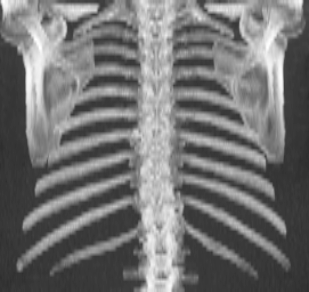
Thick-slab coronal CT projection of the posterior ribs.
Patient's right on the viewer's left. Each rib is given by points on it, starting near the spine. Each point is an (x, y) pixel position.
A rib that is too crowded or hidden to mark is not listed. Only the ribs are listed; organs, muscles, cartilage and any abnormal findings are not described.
Right 1st rib: (126, 8) (105, 10)
Right 2nd rib: (126, 20) (84, 27)
Right 3rd rib: (126, 33) (105, 31) (84, 37)
Right 4th rib: (126, 52) (105, 49)
Right 5th rib: (126, 72) (105, 68)
Right 6th rib: (126, 89) (105, 89) (85, 96)
Right 7th rib: (126, 112) (105, 114) (85, 118)
Right 8th rib: (126, 135) (105, 139) (84, 143)
Right 9th rib: (126, 154) (105, 162) (84, 167)
Right 10th rib: (125, 178) (105, 185) (85, 191)
Right 11th rib: (127, 201) (107, 208) (88, 217)
Right 12th rib: (132, 234) (112, 243) (91, 250)
Left 1st rib: (184, 11) (205, 14)
Left 2nd rib: (185, 22) (226, 30)
Left 3rd rib: (184, 38) (205, 35) (226, 41)
Left 4th rib: (184, 53) (205, 51)
Left 5th rib: (185, 72) (206, 72)
Left 6th rib: (185, 93) (205, 93) (226, 101)
Left 7th rib: (185, 114) (205, 118) (226, 123)
Left 8th rib: (185, 135) (205, 139) (226, 147)
Left 9th rib: (184, 156) (205, 164) (225, 170)
Left 10th rib: (184, 177) (205, 182) (226, 191)
Left 11th rib: (186, 200) (208, 208) (230, 221)
Left 12th rib: (190, 230) (212, 244) (233, 256)